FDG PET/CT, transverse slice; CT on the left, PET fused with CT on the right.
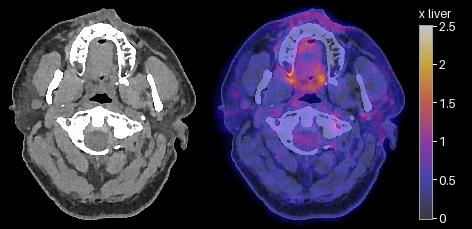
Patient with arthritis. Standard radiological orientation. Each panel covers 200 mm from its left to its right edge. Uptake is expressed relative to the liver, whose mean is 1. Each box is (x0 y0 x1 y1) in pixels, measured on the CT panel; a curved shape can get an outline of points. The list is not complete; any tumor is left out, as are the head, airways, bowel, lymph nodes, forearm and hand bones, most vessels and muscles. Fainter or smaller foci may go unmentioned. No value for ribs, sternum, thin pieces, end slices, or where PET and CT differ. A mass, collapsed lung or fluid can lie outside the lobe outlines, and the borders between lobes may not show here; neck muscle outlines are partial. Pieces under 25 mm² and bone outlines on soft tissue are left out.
Level of the upper cervical spine.
Structures:
- Cervical vertebrae (parts of two levels): outline 97,106 139,122 142,129 125,138 113,138 107,114 90,113 88,124 80,133 86,147 92,151 102,151 118,143 120,147 103,155 83,152 66,128 78,111 92,110 and (92 114 103 125); mean uptake 0.5 times the liver's
There is a focus of increased uptake at the level of the upper neck, left of the midline, in front of the spine (peak uptake 1.8 times the liver's mean), at (108 72 115 85). Focal uptake at the level of the upper neck, right of the midline, in front of the spine, at (79 71 87 84): peak uptake 1.7 times the liver's mean.